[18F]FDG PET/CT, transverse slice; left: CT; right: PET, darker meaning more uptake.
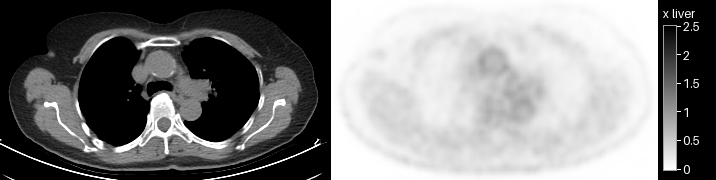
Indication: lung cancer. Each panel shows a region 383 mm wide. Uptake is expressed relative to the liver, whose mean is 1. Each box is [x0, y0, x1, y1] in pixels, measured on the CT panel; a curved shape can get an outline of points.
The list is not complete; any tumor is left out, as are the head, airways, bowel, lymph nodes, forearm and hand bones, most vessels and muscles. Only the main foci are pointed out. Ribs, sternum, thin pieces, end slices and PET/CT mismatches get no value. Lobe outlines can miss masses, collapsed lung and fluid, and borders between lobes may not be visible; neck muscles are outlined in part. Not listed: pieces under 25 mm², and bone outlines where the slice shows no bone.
The slice passes through the chest.
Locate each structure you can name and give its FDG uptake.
Left lower lobe: [184, 116, 233, 141]. Right lower lobe: [121, 124, 145, 144]. The left upper lobe is at [182, 38, 259, 132], mean uptake 0.2 times the liver's. Right upper lobe, [79, 38, 149, 145], mean uptake 0.2 times the liver's. Aorta, [147, 51, 174, 77] and [180, 98, 201, 120], mean uptake 0.7 times the liver's. Pulmonary artery: [185, 83, 202, 98]. Left deep back muscles, [169, 137, 193, 152], mean uptake 0.4 times the liver's. Right deep back muscles [140, 138, 162, 155]: mean uptake 0.4 times the liver's. Left scapula: [238, 99, 284, 148]. The right scapula is at outline 45,102 55,102 58,108 60,121 87,146 95,147 96,149 89,151 85,150 83,143 59,122 56,109 53,106 46,106 44,104. Sternum: [149, 37, 177, 45]. Vertebrae (parts of two levels) at outline 160,95 169,97 174,121 190,138 189,142 172,133 166,136 153,135 140,145 141,139 152,125 151,105 155,96 and [163, 136, 168, 153]. The right ribs are at [92, 36, 111, 53] and [76, 103, 81, 116] and [116, 117, 150, 151] and [82, 124, 89, 134] and [93, 139, 102, 148]. Left ribs: [213, 35, 229, 43] and [256, 67, 262, 84] and [258, 96, 263, 109] and outline 178,118 197,138 212,143 225,141 226,143 222,147 212,147 197,142 179,127 and [243, 119, 252, 132].